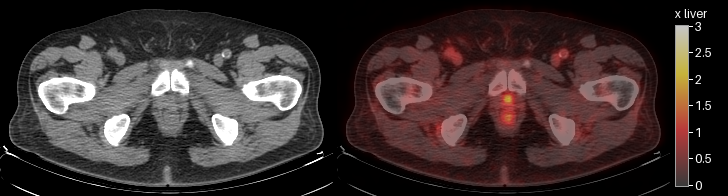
18F-FDG PET/CT, axial slice; left: CT; right: fused PET/CT.
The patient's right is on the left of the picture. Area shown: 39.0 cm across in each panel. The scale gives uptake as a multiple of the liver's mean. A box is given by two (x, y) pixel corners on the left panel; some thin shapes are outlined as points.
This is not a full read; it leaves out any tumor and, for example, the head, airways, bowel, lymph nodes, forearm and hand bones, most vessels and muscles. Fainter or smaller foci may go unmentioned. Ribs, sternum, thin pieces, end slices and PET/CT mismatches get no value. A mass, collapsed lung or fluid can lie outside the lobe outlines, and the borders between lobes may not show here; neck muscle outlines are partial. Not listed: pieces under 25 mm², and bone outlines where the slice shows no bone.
Pelvis.
| Structure | Location | Uptake |
|---|---|---|
| left femoral artery | (222, 49)-(231, 58) | - |
| right femoral artery | (108, 48)-(115, 56) | - |
| left femoral vein | (214, 54)-(222, 65) | - |
| right femoral vein | (115, 53)-(124, 63) | - |
| left gluteus maximus | outline (294, 113) (299, 117) (294, 134) (285, 142) (254, 157) (206, 166) (198, 165) (192, 159) (191, 153) (194, 149) (231, 147) (262, 125) (279, 121) | mean uptake 0.3 times the liver's |
| right gluteus maximus | (40, 115)-(147, 165) | mean uptake 0.3 times the liver's |
| left iliopsoas | (237, 52)-(263, 76) | mean uptake 0.3 times the liver's |
| right iliopsoas | (77, 51)-(103, 77) | mean uptake 0.4 times the liver's |
| left ischium | (212, 114)-(237, 145) | mean uptake 0.3 times the liver's |
| left pubic body | (171, 68)-(188, 95) | mean uptake 0.4 times the liver's |
| right ischium | (104, 114)-(128, 145) | mean uptake 0.4 times the liver's |
| right pubic body | (152, 70)-(169, 95) | mean uptake 0.5 times the liver's |
| left femur | (243, 75)-(300, 109) | mean uptake 0.2 times the liver's |
| right femur | (38, 76)-(95, 113) | mean uptake 0.3 times the liver's |